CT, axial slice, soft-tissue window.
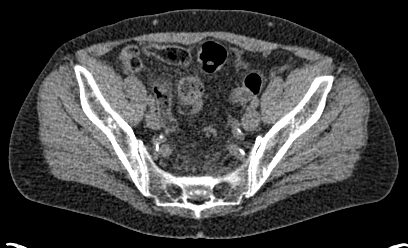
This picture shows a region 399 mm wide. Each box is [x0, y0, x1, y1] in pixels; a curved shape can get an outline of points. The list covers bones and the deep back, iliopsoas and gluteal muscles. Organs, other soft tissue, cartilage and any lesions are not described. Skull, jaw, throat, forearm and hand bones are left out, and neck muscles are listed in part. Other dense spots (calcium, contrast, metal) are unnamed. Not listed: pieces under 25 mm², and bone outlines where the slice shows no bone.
The slice passes through the pelvis.
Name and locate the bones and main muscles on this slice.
On this slice:
Left ilium: outline 319,76 332,76 320,116 293,139 260,187 250,195 253,183 251,159 259,142 302,100 311,82
Right ilium: outline 76,65 89,71 104,100 132,130 144,168 144,189 136,186 107,134 82,107 74,70
Sacrum: outline 139,144 146,148 150,160 159,170 176,178 209,176 223,179 249,159 249,193 244,193 236,204 205,207 200,211 200,217 196,217 189,207 157,204 147,192 147,176 and [250, 144, 258, 158]
Right deep back muscles: [168, 207, 190, 213]
Left gluteus maximus: outline 344,154 353,159 352,170 344,177 288,193 261,209 248,209 254,199 272,190 290,174
Right gluteus maximus: outline 48,148 78,157 116,181 135,188 149,205 149,210 139,209 99,187 62,177 48,166 45,158
Left gluteus medius: outline 353,88 364,104 360,143 320,160 282,170 285,162 307,142 332,127 344,115
Right gluteus medius: outline 50,77 55,77 58,82 59,106 73,126 103,148 118,162 118,166 104,166 81,153 50,146 44,140 40,132 40,90
Left gluteus minimus: outline 338,82 352,85 340,112 315,138 294,146 294,139 322,115
Right gluteus minimus: outline 64,70 72,74 79,106 103,131 107,146 80,126 65,107 59,89 59,76
Left iliopsoas: [259, 61, 329, 120]
Right iliopsoas: [80, 57, 144, 121]